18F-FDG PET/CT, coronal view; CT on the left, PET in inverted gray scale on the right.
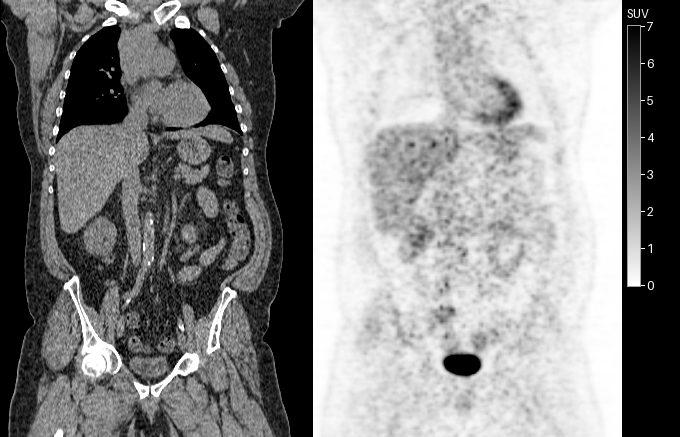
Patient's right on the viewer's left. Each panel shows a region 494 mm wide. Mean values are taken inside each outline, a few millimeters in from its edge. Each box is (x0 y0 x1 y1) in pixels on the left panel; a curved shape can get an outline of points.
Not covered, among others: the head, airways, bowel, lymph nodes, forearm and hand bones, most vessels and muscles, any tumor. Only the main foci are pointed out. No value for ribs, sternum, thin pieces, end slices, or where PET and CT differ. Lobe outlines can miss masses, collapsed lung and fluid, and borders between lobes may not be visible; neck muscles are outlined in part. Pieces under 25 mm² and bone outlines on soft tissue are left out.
The plane lies in the middle of the trunk.
The urinary bladder is at (129 356 167 376), peak above SUV 7, the top of the scale. Left kidney: (181 223 196 241). Right kidney (83 216 115 254): SUVmean 2.8. The liver is at (54 126 148 232) and (162 128 200 140), SUVmean 2.6 outside the focus. Left lower lobe: outline 206,118 208,120 219,120 220,122 236,124 240,129 241,134 234,128 221,125 220,123 208,123 207,125 195,127 and (169 128 175 130). Right lower lobe, outline 124,101 126,113 116,123 77,125 66,130 56,142 63,111 109,109 110,107 122,105, SUVmean 0.5. Right middle lobe (63 79 125 110): SUVmean 0.7. Left upper lobe, (171 28 236 123), SUVmean 0.6. Right upper lobe, (66 26 120 93), SUVmean 0.7. Pancreas, (176 165 208 183), SUVmean 2.0. The stomach is at (176 135 210 164), SUVmean 2.7. The left thyroid lobe is at (147 0 160 8). The right thyroid lobe is at (132 0 146 10). Myocardium outline 176,81 191,81 198,84 203,90 210,103 210,112 200,123 189,127 171,127 162,121 162,116 171,120 191,120 202,112 202,101 196,92 190,87 171,87 171,84: SUVmean 3.5. Left atrium, (134 88 168 113), SUVmean 1.6. The right atrium is at (131 105 144 117), SUVmean 1.7. Left ventricle (163 88 201 119): SUVmean 3.1. Aorta (133 30 156 68) and (143 210 154 260) and (151 83 159 89): SUVmean 2.2. Left iliac artery: (177 317 182 331). Left common iliac artery at (150 261 154 271). Right iliac artery, outline 143,261 148,261 149,263 144,272 142,284 138,292 130,298 126,307 123,307 124,300 136,280, SUVmean 1.7. The left external iliac vein is at (177 332 184 350). The right iliac vein is at (116 317 123 337). The inferior vena cava is at (122 159 140 265) and (121 109 147 140), SUVmean 2.2. Portal and splenic vein at (173 173 179 179). Pulmonary artery (150 49 173 72): SUVmean 1.8. Left gluteus medius, (230 300 248 346), SUVmean 1.2. Right gluteus medius, (41 293 69 357), SUVmean 1.5. The left gluteus minimus is at (220 311 234 350), SUVmean 1.0. The right gluteus minimus is at (68 304 79 350), SUVmean 1.1. The left iliopsoas is at (183 293 220 350) and (202 354 226 391), SUVmean 1.2. The right iliopsoas is at (80 287 118 342) and (73 379 85 398), SUVmean 1.1. Left hip bone outline 185,353 196,353 198,356 199,361 195,370 191,372 190,370 187,374 179,374 178,372 174,374 161,388 157,397 154,397 151,393 151,386 168,377 176,367 178,360: SUVmean 1.3. Left ilium, outline 225,287 229,287 234,291 235,295 229,300 221,313 217,336 218,346 208,353 206,349 210,328 218,314 222,291, SUVmean 1.6. Right ilium and acetabulum, outline 73,276 78,279 79,301 93,331 98,338 114,347 119,356 121,368 112,374 106,370 102,360 97,355 83,352 82,350 83,334 79,311 68,289 63,288 66,281, SUVmean 1.5. Right pubic bone, (134 383 148 398), SUVmean 1.2. Left clavicle, (154 0 179 23), SUVmean 1.9. Right clavicle, (105 0 128 16), SUVmean 1.2. Right femur (81 353 104 376) and (54 428 62 436): SUVmean 0.9. Right ribs: (102 19 115 25) and (82 36 88 40) and (69 53 75 59) and (65 71 69 78) and (60 92 64 98) and (56 109 61 115) and (53 126 57 134) and (49 146 53 155) and (49 165 53 170) and (49 186 51 192). The left ribs are at (176 17 189 27) and (200 30 204 37) and (211 45 217 52) and (220 64 225 72) and (229 86 232 95) and (235 105 240 112) and (241 124 246 132) and (243 148 246 155) and (244 167 246 173).
On PET there is increased uptake at (99 242 106 245), (105 227 114 232) and (105 234 111 239), in or next to the right kidney (highest among them: peak SUV 5.2 in this picture).
Focal uptake over the liver, at (96 199 100 202): peak SUV 4.5 in this picture.
There is increased uptake outside the named organs at (136 308 140 312) and (127 319 129 322) (brightest of these: peak SUV 5.3 in this picture).